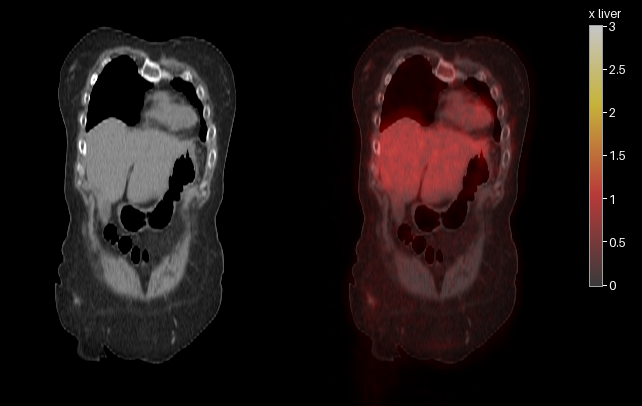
PET/CT with FDG, coronal view; CT on the left, PET fused with CT on the right.
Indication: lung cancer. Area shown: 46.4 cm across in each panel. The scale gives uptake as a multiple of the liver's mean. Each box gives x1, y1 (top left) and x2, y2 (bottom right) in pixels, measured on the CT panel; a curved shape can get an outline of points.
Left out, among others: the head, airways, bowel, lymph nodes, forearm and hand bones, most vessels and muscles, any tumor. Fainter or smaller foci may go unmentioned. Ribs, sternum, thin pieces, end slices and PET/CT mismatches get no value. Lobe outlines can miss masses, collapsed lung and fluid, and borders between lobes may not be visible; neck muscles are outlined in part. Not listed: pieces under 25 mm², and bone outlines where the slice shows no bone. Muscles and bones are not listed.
The plane lies in the front part of the trunk.
| Structure | Location | Uptake |
|---|---|---|
| gallbladder | x1=100 y1=203 x2=109 y2=221 | - |
| liver | x1=86 y1=119 x2=186 y2=205 | here 0.9 times the whole liver's mean |
| right middle lobe | x1=86 y1=84 x2=150 y2=127 | mean uptake 0.3 times the liver's |
| left upper lobe | outline 174,78 180,78 181,81 192,84 196,99 199,100 202,106 202,111 199,111 198,106 194,105 193,102 190,102 190,97 183,90 179,90 178,86 174,86 171,83 and x1=200 y1=122 x2=206 y2=136 | - |
| right upper lobe | x1=94 y1=56 x2=148 y2=86 | mean uptake 0.2 times the liver's |
| stomach | outline 187,144 192,144 194,158 197,162 197,174 192,183 186,187 181,199 178,199 175,203 175,208 173,209 173,214 170,215 168,224 160,227 159,230 153,230 152,227 144,227 143,230 124,230 119,221 122,209 129,209 130,206 133,206 134,209 150,209 151,206 155,206 157,200 167,190 168,178 177,156 186,149 | mean uptake 0.3 times the liver's |
| myocardium | x1=179 y1=106 x2=196 y2=130 | - |
| left ventricle | x1=185 y1=116 x2=191 y2=124 | - |
| right ventricle | x1=150 y1=94 x2=181 y2=130 | - |